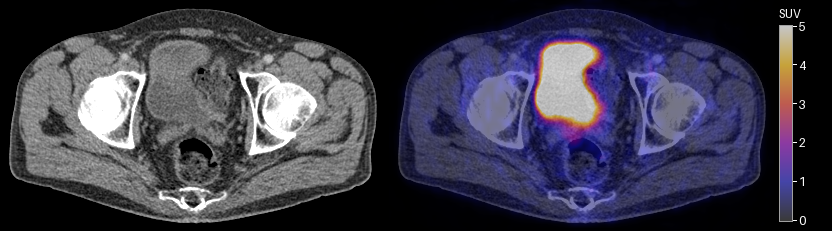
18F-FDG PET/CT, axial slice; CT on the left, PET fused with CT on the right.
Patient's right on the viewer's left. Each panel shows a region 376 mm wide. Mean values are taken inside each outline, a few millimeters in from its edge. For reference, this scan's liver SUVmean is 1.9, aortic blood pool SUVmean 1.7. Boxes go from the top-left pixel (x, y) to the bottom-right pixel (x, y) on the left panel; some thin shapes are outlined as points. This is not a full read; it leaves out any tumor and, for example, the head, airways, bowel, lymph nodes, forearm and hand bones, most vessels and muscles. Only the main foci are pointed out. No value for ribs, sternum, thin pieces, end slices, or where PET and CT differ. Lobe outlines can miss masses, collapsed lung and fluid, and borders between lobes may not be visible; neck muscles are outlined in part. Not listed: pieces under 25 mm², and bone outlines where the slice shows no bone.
The slice passes through the pelvis.
Anatomy and uptake:
Urinary bladder: (146, 40) to (210, 127); peak over SUV 5, where the scale ends
Left external iliac or femoral artery: (264, 54) to (274, 63)
Right external iliac or femoral artery: (121, 53) to (127, 60)
Left external iliac or femoral vein: (251, 59) to (263, 70)
Right external iliac or femoral vein: (128, 58) to (138, 69)
Left gluteus maximus: (231, 150) to (355, 204); SUVmean about 0.4
Right gluteus maximus: (28, 144) to (157, 204); SUVmean about 0.3
Left gluteus medius: (330, 139) to (347, 150)
Right gluteus medius: (19, 78) to (57, 144); SUVmean about 0.4
Left gluteus minimus: outline (333, 94) (337, 96) (337, 115) (323, 134) (312, 141) (310, 136) (325, 117)
Right gluteus minimus: outline (61, 90) (66, 93) (67, 101) (81, 126) (92, 137) (74, 132) (54, 109) (54, 101); SUVmean about 0.5
Left iliopsoas: (275, 53) to (314, 78); SUVmean about 0.5
Right iliopsoas: (78, 44) to (117, 72); SUVmean about 0.5
Left hip bone around the acetabulum: (239, 71) to (294, 154); SUVmean about 0.6
Right ilium and acetabulum: (81, 71) to (144, 147); SUVmean about 0.5
Sacrum: (159, 187) to (226, 210); SUVmean about 0.7
Left femur: (263, 82) to (316, 132); SUVmean about 0.3
Right femur: (78, 86) to (121, 123); SUVmean about 0.4